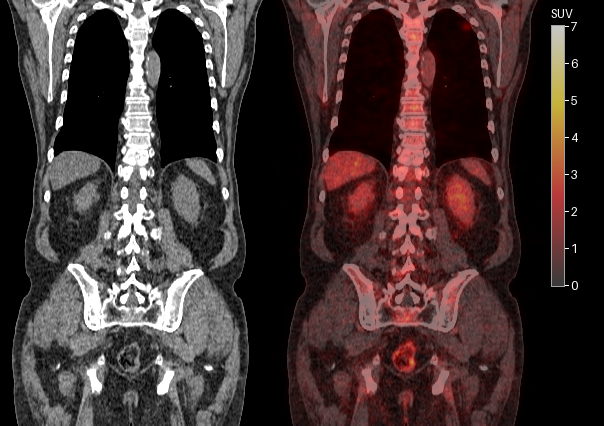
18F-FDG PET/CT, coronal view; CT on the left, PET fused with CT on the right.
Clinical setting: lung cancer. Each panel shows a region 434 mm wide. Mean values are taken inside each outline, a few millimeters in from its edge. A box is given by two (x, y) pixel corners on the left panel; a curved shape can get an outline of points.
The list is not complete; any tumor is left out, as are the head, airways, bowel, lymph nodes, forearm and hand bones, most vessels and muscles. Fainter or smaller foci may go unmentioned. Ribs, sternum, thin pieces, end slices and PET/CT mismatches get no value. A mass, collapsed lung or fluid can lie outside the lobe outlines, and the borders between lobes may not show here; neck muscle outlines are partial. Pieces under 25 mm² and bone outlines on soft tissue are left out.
The plane lies in the back part of the trunk.
[{"structure": "left kidney", "location": "(172, 175)-(199, 220)", "uptake": "SUVmean about 2.6"}, {"structure": "right kidney", "location": "(74, 182)-(95, 207)", "uptake": "SUVmean about 2.4"}, {"structure": "liver", "location": "(50, 150)-(99, 189)", "uptake": "SUVmean about 2.2"}, {"structure": "left lower lobe", "location": "(153, 34)-(214, 166)", "uptake": "SUVmean about 0.4"}, {"structure": "right lower lobe", "location": "(54, 66)-(128, 170)", "uptake": "SUVmean about 0.4"}, {"structure": "left upper lobe", "location": "(154, 9)-(206, 78)", "uptake": "SUVmean about 0.4"}, {"structure": "right upper lobe", "location": "(68, 9)-(127, 83)", "uptake": "SUVmean about 0.4"}, {"structure": "spleen", "location": "(186, 160)-(214, 183)", "uptake": "SUVmean about 1.6"}, {"structure": "aorta", "location": "(145, 53)-(159, 85)", "uptake": "SUVmean about 1.5"}, {"structure": "left deep back muscles", "location": "(140, 242)-(164, 271)", "uptake": "SUVmean about 0.8"}, {"structure": "right deep back muscles", "location": "(107, 255)-(124, 269) and (109, 276)-(118, 280)"}, {"structure": "left gluteus maximus", "location": "outline (231, 353) (234, 353) (236, 357) (232, 391) (222, 410) (216, 413) (213, 425) (197, 425) (196, 417) (198, 413) (208, 409) (217, 399) (219, 388) (225, 376) (226, 360)", "uptake": "SUVmean about 0.6"}, {"structure": "right gluteus maximus", "location": "outline (27, 353) (30, 353) (33, 357) (34, 371) (45, 394) (45, 402) (52, 407) (61, 409) (65, 420) (64, 425) (43, 425) (40, 405) (31, 395) (31, 390) (27, 386) (25, 378) (24, 362) and (29, 323)-(33, 333)", "uptake": "SUVmean about 0.6"}, {"structure": "left gluteus medius", "location": "(184, 278)-(232, 356)", "uptake": "SUVmean about 0.6"}, {"structure": "right gluteus medius", "location": "(34, 270)-(80, 344)", "uptake": "SUVmean about 0.6"}, {"structure": "left ilium", "location": "(163, 268)-(202, 331)", "uptake": "SUVmean about 1.1"}, {"structure": "left ischium", "location": "(157, 370)-(172, 393)", "uptake": "SUVmean about 1.0"}, {"structure": "left hip bone", "location": "(157, 357)-(161, 363)"}, {"structure": "right ilium", "location": "(67, 263)-(100, 329)", "uptake": "SUVmean about 1.0"}, {"structure": "right ischium", "location": "(87, 368)-(101, 391)", "uptake": "SUVmean about 1.3"}, {"structure": "right hip bone", "location": "(98, 358)-(102, 363)"}, {"structure": "sacrum", "location": "(100, 287)-(163, 329) and (120, 293)-(127, 303) and (135, 293)-(143, 303)", "uptake": "SUVmean about 1.1"}, {"structure": "left femur", "location": "(206, 368)-(210, 369)"}, {"structure": "right humerus", "location": "(32, 0)-(53, 8)", "uptake": "SUVmean about 0.3"}, {"structure": "left scapula", "location": "outline (200, 0) (231, 0) (226, 6) (225, 15) (226, 48) (223, 85) (222, 68) (225, 53) (223, 24) (219, 15) (213, 10) (203, 7)", "uptake": "SUVmean about 1.3"}, {"structure": "right scapula", "location": "outline (54, 0) (75, 0) (75, 3) (72, 7) (63, 7) (59, 11) (53, 26) (50, 51) (51, 100) (48, 100) (48, 32) (42, 20) (40, 9) (49, 8) (54, 3)", "uptake": "SUVmean about 1.0"}, {"structure": "vertebrae (parts of 17 levels)", "location": "(114, 0)-(133, 10) and (142, 0)-(161, 10) and (125, 11)-(150, 29) and (130, 30)-(147, 44) and (131, 43)-(145, 57) and (130, 58)-(143, 72) and (129, 71)-(143, 85) and (129, 86)-(148, 98) and (126, 101)-(149, 115) and (125, 116)-(150, 130) and (126, 133)-(150, 147) and (123, 148)-(147, 164) and (123, 167)-(131, 179) and (140, 167)-(146, 177) and (121, 188)-(127, 198) and (139, 188)-(147, 198) and (113, 205)-(153, 235) and (118, 225)-(122, 239) and (142, 225)-(147, 239) and (151, 227)-(161, 237) and (105, 231)-(109, 237) and (125, 235)-(138, 252) and (126, 257)-(138, 273) and outline (132, 274) (134, 276) (134, 280) (141, 283) (146, 289) (148, 287) (148, 290) (139, 288) (134, 282) (129, 282) (125, 288) (121, 288) (121, 283) (124, 283) (128, 280) and (116, 287)-(118, 290)", "uptake": "SUVmean about 2.2"}, {"structure": "right ribs", "location": "(93, 2)-(108, 8) and (113, 8)-(125, 18) and (78, 13)-(85, 20) and (70, 26)-(77, 33) and (125, 28)-(127, 35) and (67, 39)-(73, 46) and (64, 54)-(71, 63) and (62, 69)-(68, 82) and (60, 90)-(66, 102) and (56, 116)-(61, 130) and (122, 146)-(125, 153) and (48, 148)-(52, 160) and (118, 165)-(122, 175) and (45, 190)-(48, 200)"}, {"structure": "left ribs", "location": "(177, 6)-(189, 12) and (150, 9)-(158, 18) and (195, 17)-(202, 25) and (203, 32)-(208, 38) and (204, 45)-(210, 52) and (205, 60)-(212, 68) and (208, 77)-(214, 87) and (211, 98)-(216, 110) and (212, 122)-(218, 132) and (217, 148)-(221, 160) and (149, 148)-(153, 157) and (148, 167)-(153, 175) and (222, 188)-(227, 198)"}]